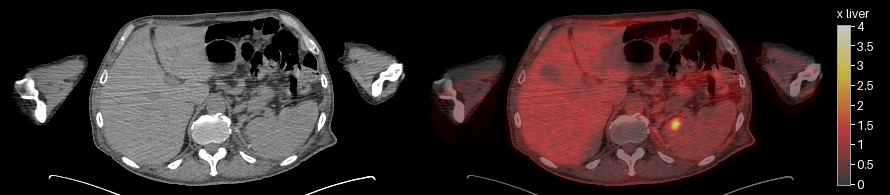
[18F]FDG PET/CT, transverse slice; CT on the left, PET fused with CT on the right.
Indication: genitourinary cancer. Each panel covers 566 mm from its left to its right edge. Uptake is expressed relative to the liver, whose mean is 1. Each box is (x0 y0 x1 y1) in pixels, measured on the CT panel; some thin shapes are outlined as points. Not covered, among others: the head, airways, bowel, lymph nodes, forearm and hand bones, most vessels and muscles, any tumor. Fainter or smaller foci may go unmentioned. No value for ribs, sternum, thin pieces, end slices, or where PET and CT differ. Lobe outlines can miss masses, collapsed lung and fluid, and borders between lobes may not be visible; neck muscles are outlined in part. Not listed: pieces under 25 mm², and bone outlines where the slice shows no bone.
The slice passes through the abdomen.
Outlined structures:
Liver: (101 25 215 164); here 1.1 times the whole liver's mean
Spleen: (245 101 317 157); about 0.8 x liver away from the focus
Stomach with its contents: (206 40 258 74) and (243 84 275 111); about 0.3 x liver
Aorta: (206 98 225 114); about 0.9 x liver
IVC: (191 98 197 103)
Portal or splenic vein: (168 77 178 84)
Left paraspinal muscles: (218 156 260 175); about 0.4 x liver
Right paraspinal muscles: (173 158 208 177); about 0.4 x liver
Left humerus: (372 63 401 96); about 0.4 x liver
Right humerus: (18 78 45 121); about 0.3 x liver
Vertebrae (parts of two levels): (196 116 217 123) and (219 147 226 156) and (199 150 204 155) and outline 219,152 222,156 215,164 216,174 212,175 210,173 210,164 205,158 201,157 201,155 207,154 213,157
Right ribs: (101 69 106 83) and (96 112 102 125) and (123 157 137 166) and (167 160 180 168)
Left ribs: (310 41 318 52) and (321 74 325 86) and (319 112 324 129) and (241 152 255 162) and (282 155 296 164)
There is a focus of increased uptake in the spleen (up to 3.7 x liver), at (253 120 261 128).